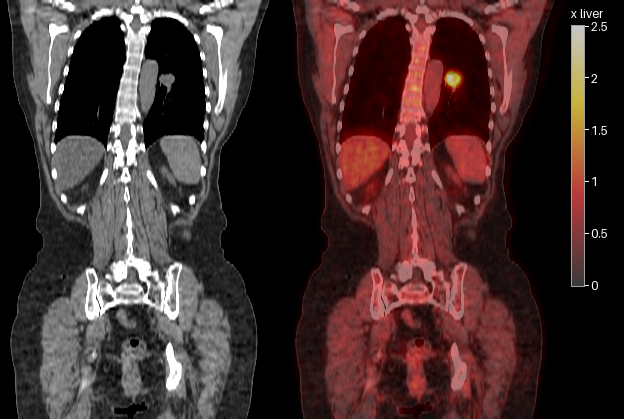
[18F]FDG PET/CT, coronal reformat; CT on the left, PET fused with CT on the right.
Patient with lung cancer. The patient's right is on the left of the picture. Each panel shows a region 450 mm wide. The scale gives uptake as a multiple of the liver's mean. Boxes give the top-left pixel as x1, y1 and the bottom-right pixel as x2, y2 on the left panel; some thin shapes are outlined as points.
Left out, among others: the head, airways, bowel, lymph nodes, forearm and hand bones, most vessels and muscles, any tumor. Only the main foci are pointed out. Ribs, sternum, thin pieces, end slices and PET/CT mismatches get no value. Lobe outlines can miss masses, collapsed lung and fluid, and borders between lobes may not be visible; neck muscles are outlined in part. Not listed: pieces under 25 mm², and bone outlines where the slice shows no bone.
The plane lies in the back part of the trunk.
| Structure | Location | Uptake |
|---|---|---|
| left kidney | x1=161 y1=166 x2=174 y2=183 | - |
| right kidney | x1=81 y1=184 x2=87 y2=190 | - |
| liver | x1=55 y1=138 x2=103 y2=190 | here 1.0 times the whole liver's mean |
| left lower lobe | x1=144 y1=75 x2=204 y2=146 | mean uptake 0.3 times the liver's |
| right lower lobe | x1=55 y1=69 x2=120 y2=140 | mean uptake 0.3 times the liver's |
| left upper lobe | x1=146 y1=19 x2=202 y2=80 | mean uptake 0.3 times the liver's |
| right upper lobe | x1=68 y1=16 x2=124 y2=74 | mean uptake 0.3 times the liver's |
| spleen | x1=160 y1=134 x2=200 y2=183 | mean uptake 0.8 times the liver's |
| aorta | x1=139 y1=59 x2=157 y2=115 | mean uptake 0.7 times the liver's |
| left deep back muscles | x1=131 y1=169 x2=168 y2=265 and x1=142 y1=0 x2=157 y2=12 | mean uptake 0.5 times the liver's |
| right deep back muscles | x1=90 y1=175 x2=126 y2=271 and x1=116 y1=0 x2=132 y2=12 | mean uptake 0.5 times the liver's |
| left gluteus maximus | x1=197 y1=300 x2=229 y2=418 | mean uptake 0.4 times the liver's |
| right gluteus maximus | x1=41 y1=297 x2=77 y2=418 | mean uptake 0.5 times the liver's |
| left gluteus medius | x1=180 y1=269 x2=201 y2=327 | mean uptake 0.5 times the liver's |
| right gluteus medius | x1=70 y1=272 x2=86 y2=315 | mean uptake 0.6 times the liver's |
| left ilium | x1=164 y1=263 x2=181 y2=318 | mean uptake 0.6 times the liver's |
| left hip bone | x1=167 y1=344 x2=180 y2=390 | mean uptake 0.5 times the liver's |
| right ilium | x1=85 y1=269 x2=99 y2=318 | mean uptake 0.7 times the liver's |
| sacrum | x1=97 y1=266 x2=163 y2=312 | mean uptake 0.6 times the liver's |
| left clavicle | x1=200 y1=0 x2=219 y2=12 | - |
| right clavicle | x1=55 y1=0 x2=72 y2=8 | - |
| left scapula | outline 207,25 220,25 222,31 220,62 222,71 224,72 226,69 226,87 220,112 215,112 219,102 218,44 213,34 207,30 and x1=221 y1=0 x2=232 y2=5 | mean uptake 0.5 times the liver's |
| right scapula | outline 50,22 55,22 56,25 65,25 66,30 64,30 63,33 57,34 57,37 54,38 50,50 50,102 47,102 48,63 49,50 51,46 51,38 49,33 and x1=42 y1=0 x2=52 y2=2 | mean uptake 0.5 times the liver's |
| vertebrae (parts of 18 levels) | x1=135 y1=0 x2=138 y2=5 and x1=131 y1=6 x2=143 y2=15 and x1=117 y1=9 x2=132 y2=21 and x1=141 y1=9 x2=155 y2=21 and x1=127 y1=28 x2=144 y2=43 and x1=127 y1=44 x2=144 y2=55 and x1=124 y1=56 x2=141 y2=68 and x1=121 y1=69 x2=138 y2=80 and x1=118 y1=81 x2=136 y2=96 and x1=117 y1=94 x2=136 y2=108 and x1=114 y1=109 x2=135 y2=124 and x1=114 y1=125 x2=119 y2=137 and x1=131 y1=125 x2=135 y2=137 and x1=112 y1=141 x2=122 y2=165 and x1=127 y1=141 x2=138 y2=165 and x1=113 y1=159 x2=117 y2=168 and x1=120 y1=169 x2=130 y2=180 and x1=124 y1=188 x2=129 y2=202 and x1=127 y1=206 x2=130 y2=224 and x1=126 y1=225 x2=132 y2=240 and x1=127 y1=241 x2=132 y2=252 and x1=117 y1=256 x2=148 y2=268 | mean uptake 1.0 times the liver's |
| right ribs | x1=92 y1=9 x2=111 y2=18 and x1=121 y1=25 x2=125 y2=30 and x1=74 y1=31 x2=79 y2=40 and x1=68 y1=47 x2=72 y2=55 and x1=64 y1=66 x2=67 y2=77 and x1=59 y1=84 x2=62 y2=93 and x1=55 y1=100 x2=58 y2=112 and x1=53 y1=122 x2=55 y2=130 and x1=110 y1=125 x2=113 y2=130 and x1=51 y1=144 x2=54 y2=152 and x1=107 y1=144 x2=111 y2=149 and x1=52 y1=169 x2=55 y2=177 and x1=101 y1=169 x2=107 y2=180 and x1=62 y1=194 x2=65 y2=202 and x1=77 y1=206 x2=83 y2=215 | - |
| left ribs | outline 158,9 162,9 163,13 177,13 178,16 181,16 182,19 185,19 187,24 183,24 182,21 178,21 177,18 170,18 169,15 156,15 and x1=146 y1=25 x2=149 y2=30 and x1=194 y1=34 x2=199 y2=43 and x1=200 y1=53 x2=204 y2=58 and x1=203 y1=69 x2=206 y2=77 and x1=205 y1=88 x2=208 y2=96 and x1=206 y1=103 x2=210 y2=112 and x1=137 y1=109 x2=138 y2=118 and x1=204 y1=122 x2=207 y2=130 and x1=136 y1=125 x2=142 y2=130 and x1=202 y1=141 x2=205 y2=152 and x1=140 y1=144 x2=144 y2=149 and x1=201 y1=166 x2=204 y2=177 and x1=147 y1=169 x2=154 y2=183 and x1=190 y1=197 x2=194 y2=202 and x1=172 y1=206 x2=178 y2=215 | - |
Focal uptake in the left lung field, in or next to the left upper lobe, at x1=161 y1=72 x2=176 y2=87: peak over 2.5 x liver, where the scale ends.